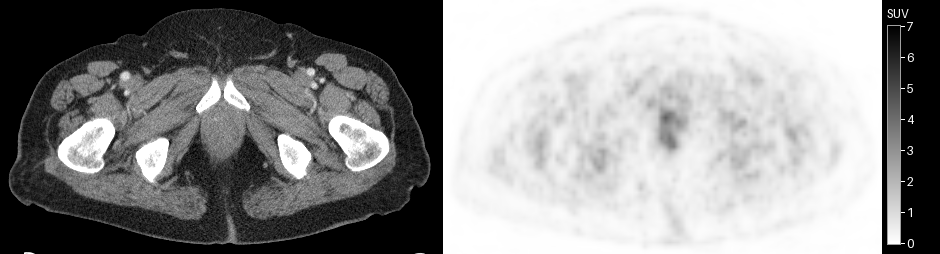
[18F]FDG PET/CT, axial view; left: CT; right: PET, darker meaning more uptake.
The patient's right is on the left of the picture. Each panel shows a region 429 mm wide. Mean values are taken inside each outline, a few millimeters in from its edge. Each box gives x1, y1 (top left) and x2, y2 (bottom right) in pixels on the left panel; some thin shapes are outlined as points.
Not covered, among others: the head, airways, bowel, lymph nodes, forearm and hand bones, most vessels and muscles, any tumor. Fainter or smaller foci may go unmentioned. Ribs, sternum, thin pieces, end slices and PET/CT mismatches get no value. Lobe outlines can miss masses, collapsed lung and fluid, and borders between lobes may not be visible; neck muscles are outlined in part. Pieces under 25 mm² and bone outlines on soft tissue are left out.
The slice passes through the pelvis.
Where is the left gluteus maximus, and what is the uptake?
At x1=246 y1=173 x2=371 y2=218; SUVmean 0.7.
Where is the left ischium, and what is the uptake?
At x1=277 y1=134 x2=310 y2=178; SUVmean 1.6.
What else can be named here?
Left pubic bone: x1=225 y1=80 x2=248 y2=112; SUVmean 1.8
Left iliopsoas: x1=322 y1=86 x2=350 y2=112; SUVmean 1.0
Right gluteus maximus: x1=66 y1=173 x2=202 y2=218; SUVmean 0.7
Right pubic bone: x1=195 y1=80 x2=219 y2=113; SUVmean 1.6
Right ischium: x1=135 y1=139 x2=168 y2=182; SUVmean 1.7
Right iliopsoas: x1=92 y1=93 x2=117 y2=116; SUVmean 0.9
Right femur: x1=58 y1=118 x2=114 y2=172; SUVmean 1.1
Left femur: x1=329 y1=116 x2=388 y2=170; SUVmean 1.0